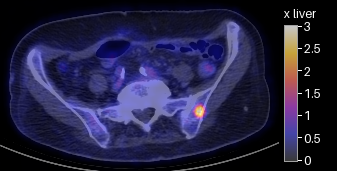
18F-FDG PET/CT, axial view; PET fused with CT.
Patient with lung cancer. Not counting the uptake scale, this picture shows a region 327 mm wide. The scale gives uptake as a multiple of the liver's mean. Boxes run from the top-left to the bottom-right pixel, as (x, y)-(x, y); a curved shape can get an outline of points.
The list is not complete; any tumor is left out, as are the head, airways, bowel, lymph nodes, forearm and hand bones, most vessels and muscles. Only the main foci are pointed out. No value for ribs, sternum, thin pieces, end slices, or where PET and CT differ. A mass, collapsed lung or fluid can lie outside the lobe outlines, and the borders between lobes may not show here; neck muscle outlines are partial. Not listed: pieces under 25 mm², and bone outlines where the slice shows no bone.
Pelvis.
| Structure | Location | Uptake |
|---|---|---|
| left common iliac artery | (140, 67)-(154, 75) | - |
| right common iliac artery | (115, 67)-(123, 77) | - |
| left iliac vein | (146, 73)-(164, 79) | - |
| right iliac vein | (112, 80)-(121, 90) | - |
| left paraspinal muscles | (151, 123)-(179, 143) | about 0.3 x liver |
| right paraspinal muscles | (112, 126)-(142, 147) | about 0.3 x liver |
| left gluteus maximus | (203, 118)-(214, 127) | - |
| right gluteus maximus | (73, 133)-(89, 142) | - |
| left gluteus medius | outline (245, 43) (250, 57) (244, 73) (218, 110) (207, 116) (206, 109) (211, 97) | about 0.3 x liver |
| right gluteus medius | outline (26, 76) (74, 115) (83, 124) (85, 131) (68, 125) (47, 112) (26, 86) | about 0.3 x liver |
| left psoas muscle | (171, 65)-(192, 83) | about 0.3 x liver |
| left iliacus muscle | (195, 70)-(220, 90) | - |
| right psoas muscle | (89, 74)-(107, 93) | about 0.4 x liver |
| right iliacus muscle | (67, 97)-(85, 104) | - |
| left iliac bone | outline (229, 22) (238, 26) (237, 52) (207, 99) (195, 135) (187, 138) (182, 131) (181, 116) (189, 108) (192, 96) (212, 85) (223, 70) (229, 54) | about 0.5 x liver away from the focus |
| right iliac bone | outline (34, 49) (40, 52) (45, 77) (56, 92) (72, 105) (93, 111) (109, 136) (105, 147) (90, 136) (83, 122) (70, 109) (34, 78) (27, 61) (29, 53) | about 0.6 x liver |
| sacrum | (98, 91)-(190, 131) | about 0.5 x liver |
| vertebra | (119, 84)-(162, 99) | - |
A focus of increased uptake lies in the left iliac bone, at (195, 106)-(202, 115); up to 2.9 x liver.